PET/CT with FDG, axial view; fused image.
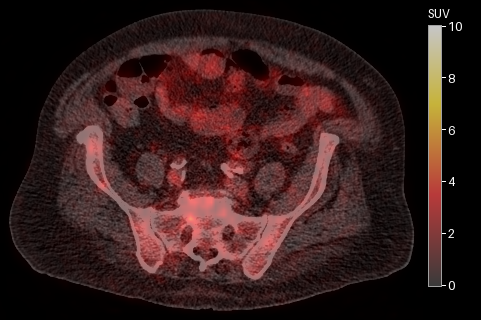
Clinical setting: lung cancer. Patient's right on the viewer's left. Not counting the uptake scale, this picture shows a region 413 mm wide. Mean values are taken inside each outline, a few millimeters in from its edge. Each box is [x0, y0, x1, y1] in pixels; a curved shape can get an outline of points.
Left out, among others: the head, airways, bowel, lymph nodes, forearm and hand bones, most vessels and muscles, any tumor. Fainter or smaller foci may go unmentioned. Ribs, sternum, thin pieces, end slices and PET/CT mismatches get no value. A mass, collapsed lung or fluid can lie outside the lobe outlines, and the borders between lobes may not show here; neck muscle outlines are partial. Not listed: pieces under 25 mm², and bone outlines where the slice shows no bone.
Pelvis.
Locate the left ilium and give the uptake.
Outline 322,132 338,137 328,160 324,190 293,220 267,268 255,279 246,276 243,262 262,237 268,215 290,211 303,199 313,182 322,159; SUVmean about 2.1.
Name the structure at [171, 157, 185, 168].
Right iliac artery.
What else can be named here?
Left iliacus: outline 314,137 319,140 321,159 312,182 298,204 277,211 272,205 288,188; SUVmean about 1.1
Right gluteus medius: [57, 171, 133, 245]; SUVmean about 0.6
Left gluteus minimus: outline 333,160 338,161 339,165 335,191 324,205 311,210 325,190 326,177; SUVmean about 0.8
Left gluteus medius: [280, 165, 365, 253]; SUVmean about 0.7
Left iliac vein: [226, 177, 248, 196]; SUVmean about 1.8
Right gluteus maximus: [97, 243, 133, 268]; SUVmean about 0.6
Right gluteus minimus: [79, 157, 82, 171]
Right ilium: outline 97,123 102,129 102,160 111,187 129,205 150,208 148,224 164,248 162,262 153,273 143,268 135,254 137,245 128,214 95,184 86,168 85,145 77,140 77,134; SUVmean about 2.1
Left gluteus maximus: [269, 246, 341, 281]; SUVmean about 0.7
Right iliacus: outline 105,154 110,154 122,173 148,195 145,204 132,204 112,187 105,170; SUVmean about 0.8
Left psoas: [254, 163, 284, 194]; SUVmean about 1.0
Right iliac vein: [166, 171, 179, 184]
Left iliac artery: [222, 161, 250, 174]
Right psoas: [135, 154, 164, 187]; SUVmean about 0.8
Right deep back muscles: [166, 255, 196, 279]; SUVmean about 1.0
Left deep back muscles: [209, 263, 239, 284]; SUVmean about 0.7
Sacrum: [149, 197, 265, 270]; SUVmean about 2.1